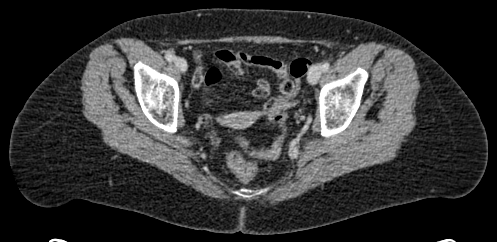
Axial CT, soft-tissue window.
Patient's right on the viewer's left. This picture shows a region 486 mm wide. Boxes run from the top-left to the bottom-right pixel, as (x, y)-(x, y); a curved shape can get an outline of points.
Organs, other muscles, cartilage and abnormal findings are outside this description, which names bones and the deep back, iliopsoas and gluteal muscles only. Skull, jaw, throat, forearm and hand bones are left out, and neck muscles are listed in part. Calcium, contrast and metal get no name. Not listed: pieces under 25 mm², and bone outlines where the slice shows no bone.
Pelvis.
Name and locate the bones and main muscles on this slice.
Structures:
Left ilium and acetabulum: (319, 68)-(366, 136)
Right ilium and acetabulum: (135, 62)-(178, 132)
Coccyx or lowest sacrum: (235, 188)-(266, 197)
Left gluteus maximus: outline (396, 128) (406, 132) (398, 149) (388, 158) (341, 173) (300, 195) (273, 195) (307, 165) (341, 148) (365, 141) (373, 134)
Right gluteus maximus: outline (92, 116) (128, 127) (181, 154) (218, 185) (220, 195) (207, 195) (175, 180) (158, 167) (116, 149) (105, 141)
Left gluteus medius: (347, 64)-(415, 141)
Right gluteus medius: (82, 61)-(123, 124)
Left gluteus minimus: outline (378, 64) (385, 67) (378, 100) (362, 123) (349, 132) (350, 124) (369, 93) (372, 71)
Right gluteus minimus: outline (115, 59) (120, 61) (124, 83) (146, 121) (133, 115) (116, 93) (110, 78) (110, 65)
Left iliopsoas: (324, 45)-(372, 81)
Right iliopsoas: (127, 42)-(175, 76)